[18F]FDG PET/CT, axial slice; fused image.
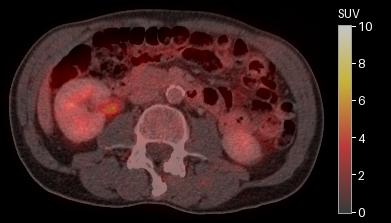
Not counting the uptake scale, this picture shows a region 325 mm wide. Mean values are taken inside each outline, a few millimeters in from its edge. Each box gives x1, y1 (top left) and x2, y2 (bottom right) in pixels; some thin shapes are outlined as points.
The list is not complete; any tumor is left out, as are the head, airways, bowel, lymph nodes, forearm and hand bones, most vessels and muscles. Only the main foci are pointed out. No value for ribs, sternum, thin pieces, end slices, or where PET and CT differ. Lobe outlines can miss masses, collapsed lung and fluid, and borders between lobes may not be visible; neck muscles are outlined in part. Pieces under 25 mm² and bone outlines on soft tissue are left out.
Abdominal level.
On this slice:
- Left kidney: x1=221 y1=131 x2=260 y2=162; SUVmean 2.2
- Right kidney: x1=54 y1=79 x2=110 y2=141; SUVmean 2.7
- Liver: x1=37 y1=77 x2=51 y2=133; SUVmean 1.6
- Aorta: x1=166 y1=85 x2=183 y2=102; SUVmean 1.6
- Inferior vena cava: x1=131 y1=86 x2=157 y2=104; SUVmean 1.8
- Left deep back muscles: x1=169 y1=162 x2=233 y2=202; SUVmean 0.7
- Right deep back muscles: x1=83 y1=157 x2=148 y2=198; SUVmean 0.6
- Left psoas: x1=191 y1=119 x2=219 y2=155; SUVmean 0.7
- Right psoas: x1=100 y1=112 x2=133 y2=144; SUVmean 0.7
- Vertebrae (parts of two levels): x1=128 y1=105 x2=205 y2=176 and x1=108 y1=145 x2=122 y2=148 and outline 141,157 150,160 153,172 161,182 165,183 165,190 159,195 152,193 154,177 148,169 140,165 135,167 135,163 and x1=164 y1=160 x2=176 y2=173; SUVmean 1.5
On PET there is increased uptake at x1=104 y1=104 x2=116 y2=113, in or next to the right kidney (peak SUV 5.1 in this picture).